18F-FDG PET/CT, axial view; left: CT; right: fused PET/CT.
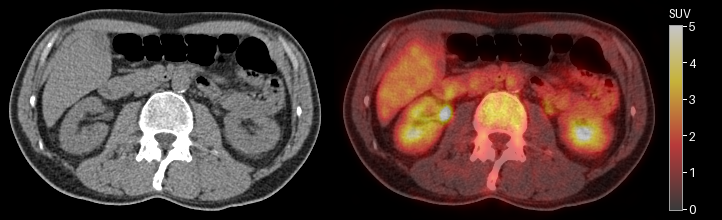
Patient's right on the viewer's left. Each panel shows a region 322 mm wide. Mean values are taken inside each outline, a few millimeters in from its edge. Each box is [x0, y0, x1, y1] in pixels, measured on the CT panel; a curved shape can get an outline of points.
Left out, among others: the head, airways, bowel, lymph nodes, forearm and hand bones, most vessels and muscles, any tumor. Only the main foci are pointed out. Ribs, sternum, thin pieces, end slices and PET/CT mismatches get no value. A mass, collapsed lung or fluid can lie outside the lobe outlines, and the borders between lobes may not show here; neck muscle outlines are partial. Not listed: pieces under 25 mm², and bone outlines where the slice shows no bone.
Abdominal level.
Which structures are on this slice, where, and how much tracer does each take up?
| Structure | Location | Uptake |
|---|---|---|
| gallbladder | [93, 33, 109, 47] | - |
| left kidney | [224, 108, 279, 152] | mean SUV 2.8, above the liver |
| right kidney | [59, 97, 108, 153] | mean SUV 3.0, above the liver |
| liver | [42, 33, 111, 126] | mean SUV 2.3 |
| pancreas | [126, 71, 149, 84] | - |
| aorta | [172, 76, 189, 92] | mean SUV 2.1, similar to the liver |
| IVC | [135, 82, 158, 95] | - |
| left paraspinal muscles | [167, 156, 245, 196] | mean SUV 0.7 |
| right paraspinal muscles | [81, 154, 152, 193] | mean SUV 0.7 |
| left psoas muscle | [193, 104, 220, 146] | mean SUV 0.9 |
| right psoas muscle | [110, 104, 137, 144] | mean SUV 0.9 |
| vertebrae (parts of two levels) | [136, 91, 192, 161] and [147, 147, 160, 159] and outline 173,148 180,151 182,158 169,160 163,170 160,187 156,189 153,186 156,171 | mean SUV 3.0 |
| right rib | [30, 96, 34, 104] | - |
On PET there is increased uptake at [241, 126, 259, 141], in or next to the left kidney (peak above the display maximum of SUV 5). On PET there is increased uptake at [72, 128, 87, 138] and [105, 106, 116, 121], in or next to the right kidney (highest among them: peak above the display maximum of SUV 5).